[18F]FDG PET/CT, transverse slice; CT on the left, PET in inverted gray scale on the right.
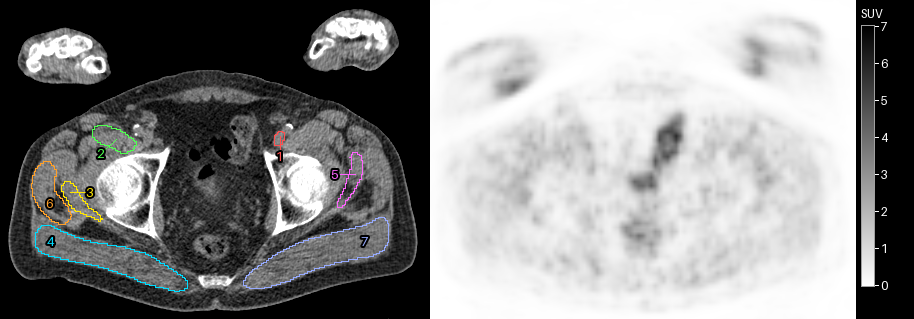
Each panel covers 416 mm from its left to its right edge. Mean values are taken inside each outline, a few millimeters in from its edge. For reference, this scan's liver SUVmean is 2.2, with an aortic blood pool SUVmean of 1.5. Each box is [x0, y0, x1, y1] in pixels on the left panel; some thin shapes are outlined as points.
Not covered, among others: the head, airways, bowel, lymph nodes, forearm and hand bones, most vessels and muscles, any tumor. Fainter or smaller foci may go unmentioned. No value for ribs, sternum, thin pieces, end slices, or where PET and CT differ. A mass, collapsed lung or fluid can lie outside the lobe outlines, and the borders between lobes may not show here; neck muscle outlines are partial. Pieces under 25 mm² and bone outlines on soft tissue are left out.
The slice passes through the pelvis.
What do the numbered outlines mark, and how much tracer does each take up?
1: left external iliac or femoral vein
2: right iliopsoas, SUVmean about 1.3
3: right gluteus minimus
4: right gluteus maximus, SUVmean about 0.9
5: left gluteus minimus, SUVmean about 0.9
6: right gluteus medius, SUVmean about 1.0
7: left gluteus maximus, SUVmean about 1.0
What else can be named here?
Left external iliac or femoral artery: [283, 123, 293, 133]
Right external iliac or femoral artery: [134, 125, 142, 136]
Right external iliac or femoral vein: [143, 131, 153, 144]
Left gluteus medius: [349, 160, 385, 222]; SUVmean about 1.1
Left iliopsoas: [285, 120, 333, 151]; SUVmean about 1.3
Left ilium and acetabulum: [263, 151, 322, 234]; SUVmean about 0.8
Right ilium and acetabulum: [106, 148, 170, 237]; SUVmean about 0.8
Coccyx or lowest sacrum: [198, 275, 233, 287]
Left femur: [289, 167, 329, 201]; SUVmean about 0.7
Right femur: [96, 163, 142, 207]; SUVmean about 0.7
Further areas of uptake in the abdomen or pelvis: [228, 125, 250, 145], [232, 150, 244, 159] and [219, 177, 222, 186]; brightest of these: peak SUV 5.7 in this picture.